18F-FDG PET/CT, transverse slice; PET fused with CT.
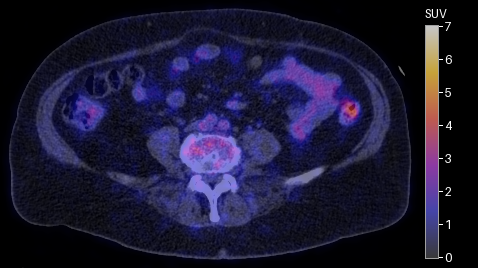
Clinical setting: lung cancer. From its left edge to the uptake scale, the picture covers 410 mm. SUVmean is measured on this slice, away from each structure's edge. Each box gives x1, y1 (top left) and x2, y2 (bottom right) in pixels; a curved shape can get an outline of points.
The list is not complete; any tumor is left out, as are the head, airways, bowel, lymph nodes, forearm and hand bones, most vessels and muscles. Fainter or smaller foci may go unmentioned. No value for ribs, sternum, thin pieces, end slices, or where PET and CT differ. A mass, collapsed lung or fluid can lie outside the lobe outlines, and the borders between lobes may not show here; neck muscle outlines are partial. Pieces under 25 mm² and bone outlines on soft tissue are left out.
Lower abdomen, at the iliac crests.
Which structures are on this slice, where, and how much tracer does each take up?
| Structure | Location | Uptake |
|---|---|---|
| left common iliac artery | x1=218 y1=120 x2=229 y2=129 | - |
| right common iliac artery | x1=203 y1=113 x2=217 y2=125 | - |
| right common iliac vein | x1=190 y1=121 x2=200 y2=128 | - |
| left deep back muscles | x1=221 y1=186 x2=280 y2=225 | SUVmean about 0.7 |
| right deep back muscles | x1=149 y1=187 x2=206 y2=225 | SUVmean about 0.7 |
| left psoas | x1=243 y1=130 x2=277 y2=165 | SUVmean about 0.8 |
| right psoas | x1=150 y1=127 x2=177 y2=169 | SUVmean about 1.0 |
| left ilium | x1=284 y1=167 x2=323 y2=185 | - |
| right ilium | x1=117 y1=173 x2=134 y2=183 | - |
| vertebrae (parts of two levels) | x1=180 y1=133 x2=240 y2=172 and x1=187 y1=175 x2=200 y2=189 and x1=224 y1=175 x2=237 y2=191 and outline 223,180 229,184 229,188 221,191 216,198 219,219 212,220 209,216 209,198 205,192 195,189 195,184 202,181 213,190 | SUVmean about 2.0 |
There is also increased uptake at x1=349 y1=107 x2=354 y2=112 (peak SUV 4.2 in this picture), outside the named organs.